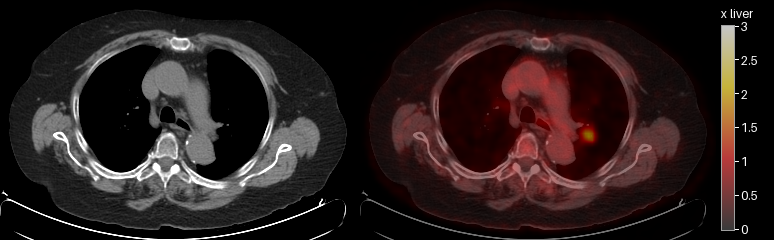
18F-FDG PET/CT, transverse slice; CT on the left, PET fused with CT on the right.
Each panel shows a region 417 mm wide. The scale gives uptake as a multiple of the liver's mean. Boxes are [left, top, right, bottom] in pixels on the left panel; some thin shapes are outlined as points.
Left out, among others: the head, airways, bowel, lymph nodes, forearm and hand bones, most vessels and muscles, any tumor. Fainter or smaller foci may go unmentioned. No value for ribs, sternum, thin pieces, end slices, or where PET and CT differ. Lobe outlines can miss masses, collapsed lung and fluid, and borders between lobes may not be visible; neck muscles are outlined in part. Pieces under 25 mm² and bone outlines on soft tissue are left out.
Thoracic level.
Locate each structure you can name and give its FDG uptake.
Anatomy and uptake:
Lower lobe of the left lung: [198, 149, 243, 178]
Lower lobe of the right lung: [103, 147, 149, 171]
Upper lobe of the left lung: [209, 51, 267, 161]; about 0.2 x liver
Upper lobe of the right lung: [79, 46, 158, 161]; about 0.2 x liver
Aorta: [156, 61, 185, 95] and [186, 134, 215, 165]; about 0.7 x liver
Pulmonary artery: [190, 93, 210, 129]
Left paraspinal muscles: [169, 177, 195, 196]; about 0.5 x liver
Right paraspinal muscles: [136, 176, 161, 194]; about 0.3 x liver
Left scapula: outline 282,144 289,145 290,149 280,152 271,167 260,173 258,176 250,176 244,184 241,184 247,176 256,174 268,167 275,160 277,151
Right scapula: outline 56,132 61,132 65,135 70,153 79,163 88,167 97,176 96,179 89,171 81,167 71,157 68,152 67,144 54,136
Sternum: [170, 37, 191, 50]
Vertebrae (parts of two levels): [154, 134, 177, 159] and [153, 163, 159, 168] and [171, 165, 178, 169] and [154, 168, 179, 185] and [138, 169, 153, 180] and [181, 174, 190, 182]; about 0.8 x liver
Right ribs: [89, 46, 125, 73] and [74, 90, 78, 119] and [77, 132, 87, 152] and outline 151,153 153,156 151,162 137,175 131,177 110,178 102,175 94,166 96,163 113,172 127,172 144,163
Left ribs: outline 231,47 246,54 255,64 268,89 268,101 265,88 259,77 251,66 232,50 and [258, 121, 271, 149] and outline 180,157 200,177 222,183 222,186 209,187 194,181 182,167 179,161 and [238, 160, 254, 176]
There is a focus of increased uptake in the left lung field, in or next to the upper lobe of the left lung (up to 2.0 x liver), at [223, 130, 233, 140].